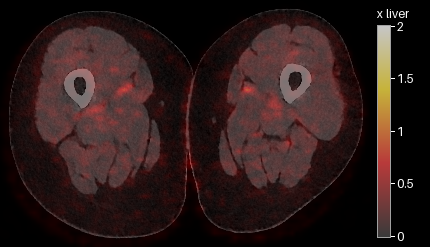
PET/CT with FDG, axial slice; fused image.
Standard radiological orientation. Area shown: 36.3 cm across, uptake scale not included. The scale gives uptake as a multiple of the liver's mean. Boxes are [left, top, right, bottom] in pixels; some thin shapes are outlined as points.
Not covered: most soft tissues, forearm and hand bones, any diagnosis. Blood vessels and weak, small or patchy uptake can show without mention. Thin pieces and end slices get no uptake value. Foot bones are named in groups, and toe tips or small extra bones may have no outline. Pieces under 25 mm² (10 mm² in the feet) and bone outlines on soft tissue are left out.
Thighs.
Left femur [280, 61, 311, 102]: mean uptake 0.1 times the liver's. The right femur is at [63, 68, 94, 107], mean uptake 0.1 times the liver's.